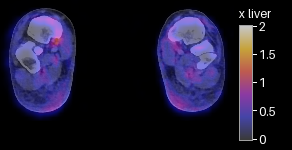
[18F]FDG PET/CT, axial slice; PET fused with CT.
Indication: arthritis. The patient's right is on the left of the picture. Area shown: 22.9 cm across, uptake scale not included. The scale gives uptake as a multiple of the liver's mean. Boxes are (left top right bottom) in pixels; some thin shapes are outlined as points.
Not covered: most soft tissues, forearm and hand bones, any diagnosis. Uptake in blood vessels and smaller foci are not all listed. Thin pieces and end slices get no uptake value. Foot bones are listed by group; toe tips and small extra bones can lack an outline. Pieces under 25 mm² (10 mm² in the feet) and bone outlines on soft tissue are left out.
The slice passes through the ankles or feet.
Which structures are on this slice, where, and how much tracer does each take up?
The left tarsal bones are at (168 18 216 71), mean uptake 0.2 times the liver's. Right tarsal bones (16 16 62 74): mean uptake 0.2 times the liver's.
A focus of increased uptake lies in the right ankle or foot, next to the right tarsal bones, at (51 36 61 45); peak uptake 1.2 times the liver's mean. Blood vessels and other physiologic uptake can look like this, as can disease.